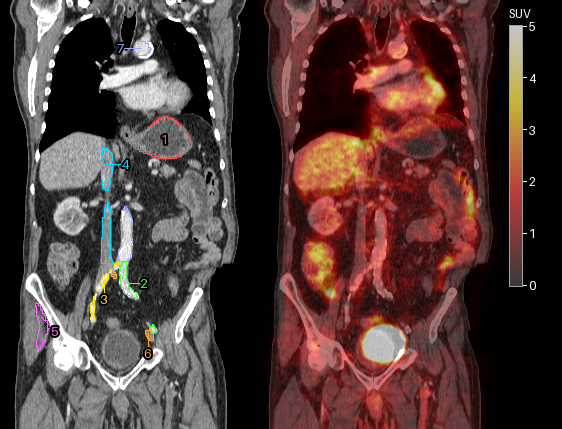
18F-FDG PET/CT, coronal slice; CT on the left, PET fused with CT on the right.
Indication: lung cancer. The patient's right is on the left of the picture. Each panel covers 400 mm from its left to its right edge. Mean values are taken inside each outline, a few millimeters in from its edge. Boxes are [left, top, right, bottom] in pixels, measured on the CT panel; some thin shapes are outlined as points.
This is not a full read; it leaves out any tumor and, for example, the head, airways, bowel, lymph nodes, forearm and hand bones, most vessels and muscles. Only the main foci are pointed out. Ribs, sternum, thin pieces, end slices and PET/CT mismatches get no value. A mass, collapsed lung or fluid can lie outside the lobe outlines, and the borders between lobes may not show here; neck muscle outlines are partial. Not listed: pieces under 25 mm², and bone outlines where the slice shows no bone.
The plane lies in the middle of the trunk.
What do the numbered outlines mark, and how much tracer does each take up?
1: stomach with its contents, mean SUV 1.0
2: left iliac or femoral artery, mean SUV 1.3
3: right iliac or femoral artery
4: IVC, mean SUV 1.5
5: right gluteus minimus, mean SUV 1.0
6: left iliac or femoral vein
7: aorta, mean SUV 1.4
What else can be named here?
Right adrenal: [95, 182, 99, 184]
Bladder: [101, 332, 139, 368]; peak above the display maximum of SUV 5
Right kidney: [53, 197, 87, 235]; mean SUV 1.6
Liver: [39, 133, 104, 190] and [112, 144, 119, 158]; mean SUV 2.5
Lower lobe of the left lung: outline 184,109 193,109 194,111 208,112 209,121 211,123 209,123 198,113 195,113 194,111 182,111
Lower lobe of the right lung: [39, 94, 115, 151]; mean SUV 0.3
Middle lobe of the right lung: [48, 84, 106, 104]; mean SUV 0.4
Upper lobe of the left lung: [156, 19, 208, 111]; mean SUV 0.5
Upper lobe of the right lung: [50, 17, 112, 95]; mean SUV 0.4
Pancreas: [160, 165, 176, 177]; mean SUV 1.2
Heart muscle: [160, 79, 188, 111]; mean SUV 2.7
Left atrium: [121, 81, 165, 110]; mean SUV 2.0
Left ventricle: [163, 88, 171, 104]
Right common iliac vein: [95, 266, 106, 286]
Right iliac vein: [82, 315, 89, 329]
Portal or splenic vein: [151, 169, 157, 175]
Pulmonary artery: [102, 60, 156, 87]; mean SUV 1.9
Right gluteus medius: [23, 305, 35, 351]; mean SUV 0.9
Left gluteus minimus: [189, 305, 200, 331]
Left iliopsoas muscle: [156, 296, 189, 374]; mean SUV 0.6
Right iliopsoas muscle: outline 85,279 87,279 87,293 80,318 78,336 74,338 68,334 60,320 55,316 48,300 62,313 66,315 71,313 76,301 76,294 and [48, 371, 63, 389]; mean SUV 0.9 away from the focus
Left pubis: outline 154,347 162,350 159,361 150,368 143,366 126,384 124,389 121,389 121,377 133,370 144,355 146,348; mean SUV 1.8
Left iliac bone: outline 196,287 200,287 202,290 200,297 195,302 183,324 181,340 176,342 176,324 189,306 193,290; mean SUV 0.7
Right pelvic bone: outline 32,272 37,275 40,281 40,287 42,288 42,295 44,296 45,301 48,303 52,312 54,313 54,316 59,320 63,331 70,337 73,337 74,339 78,339 79,341 85,343 90,355 92,356 92,359 97,363 98,366 106,371 111,377 117,378 118,387 115,391 105,381 105,378 102,377 97,364 93,362 87,368 80,368 79,366 76,366 74,364 67,353 65,353 64,351 58,351 52,346 53,332 48,317 46,316 41,303 26,287 27,277; mean SUV 1.2
Left clavicle: [166, 0, 174, 5]
Right clavicle: [78, 0, 88, 6]
Right femur: [54, 352, 72, 370]; mean SUV 1.4
Left humerus: [202, 0, 213, 1]
Right humerus: [30, 0, 61, 18]; mean SUV 0.4
Right scapula: [27, 56, 36, 115] and [37, 15, 54, 40] and [66, 0, 71, 5]; mean SUV 0.8
Right ribs: [81, 13, 92, 20] and [64, 26, 72, 33] and [54, 45, 58, 53] and [49, 60, 53, 66] and [46, 73, 51, 80] and [45, 88, 49, 95] and [43, 101, 47, 111] and [41, 122, 45, 132] and [35, 150, 38, 160] and [30, 184, 33, 194]
Left ribs: [168, 17, 179, 21] and [186, 28, 195, 33] and [198, 45, 204, 51] and [204, 60, 209, 66] and [207, 77, 212, 85] and [208, 92, 212, 100] and [209, 109, 214, 117] and [215, 129, 218, 140] and [220, 159, 224, 169] and [222, 199, 226, 205]
On PET there is increased uptake at [108, 324, 150, 362], in or next to the bladder (peak above the display maximum of SUV 5).
There is a focus of increased uptake at the edge of the right iliopsoas muscle (peak above the display maximum of SUV 5), at [71, 290, 79, 295].
There is also increased uptake at [214, 197, 218, 211] (SUV up to 4.7 here), outside the named organs.